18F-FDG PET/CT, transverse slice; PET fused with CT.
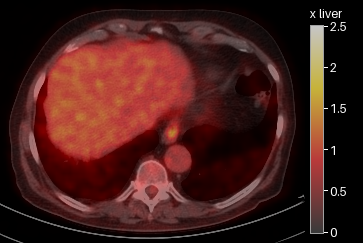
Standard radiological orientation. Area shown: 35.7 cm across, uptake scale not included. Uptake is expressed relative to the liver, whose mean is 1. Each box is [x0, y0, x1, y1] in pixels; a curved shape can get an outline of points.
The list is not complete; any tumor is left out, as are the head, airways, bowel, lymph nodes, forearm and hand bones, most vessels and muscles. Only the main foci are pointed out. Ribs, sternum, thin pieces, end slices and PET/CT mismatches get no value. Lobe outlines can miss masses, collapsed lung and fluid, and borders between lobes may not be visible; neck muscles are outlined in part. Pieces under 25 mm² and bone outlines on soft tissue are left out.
Lower chest and upper abdomen.
[{"structure": "liver", "location": "[44, 43, 191, 156]", "uptake": "here 1.0 times the whole liver's mean"}, {"structure": "left lower lobe", "location": "[182, 93, 276, 199]", "uptake": "mean uptake 0.2 times the liver's"}, {"structure": "right lower lobe", "location": "outline 45,83 45,92 40,101 44,135 53,150 67,159 99,159 133,142 142,134 156,133 156,145 140,153 125,182 113,195 99,200 82,199 62,190 46,172 35,140 37,98", "uptake": "mean uptake 0.5 times the liver's"}, {"structure": "left upper lobe", "location": "[272, 87, 275, 94]"}, {"structure": "aorta", "location": "[164, 144, 191, 172]", "uptake": "mean uptake 0.7 times the liver's"}, {"structure": "inferior vena cava", "location": "[134, 119, 153, 133]"}, {"structure": "left deep back muscles", "location": "[155, 204, 199, 219]", "uptake": "mean uptake 0.3 times the liver's"}, {"structure": "right deep back muscles", "location": "[108, 202, 146, 219]", "uptake": "mean uptake 0.3 times the liver's"}, {"structure": "vertebrae (parts of two levels)", "location": "[134, 161, 167, 199] and [139, 198, 157, 210]", "uptake": "mean uptake 0.7 times the liver's"}, {"structure": "right ribs", "location": "[34, 74, 44, 99] and [30, 133, 38, 163] and [117, 181, 135, 200] and [59, 195, 90, 210]"}, {"structure": "left ribs", "location": "[268, 65, 278, 80] and [276, 115, 282, 138] and outline 257,179 259,180 256,185 236,201 221,208 214,206 233,197 and [167, 183, 185, 201]"}]